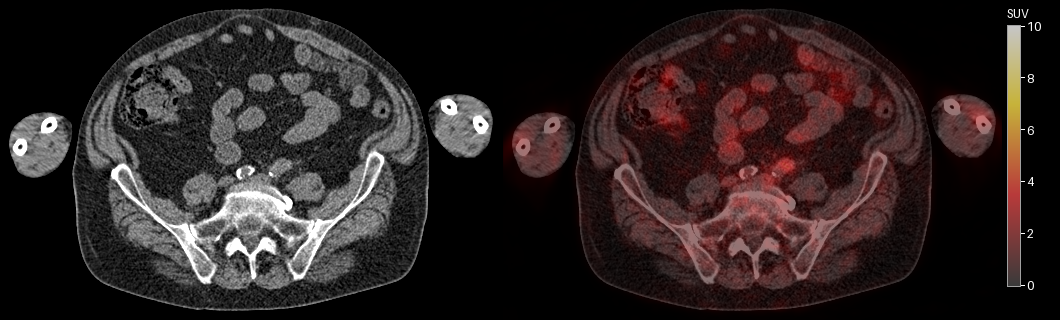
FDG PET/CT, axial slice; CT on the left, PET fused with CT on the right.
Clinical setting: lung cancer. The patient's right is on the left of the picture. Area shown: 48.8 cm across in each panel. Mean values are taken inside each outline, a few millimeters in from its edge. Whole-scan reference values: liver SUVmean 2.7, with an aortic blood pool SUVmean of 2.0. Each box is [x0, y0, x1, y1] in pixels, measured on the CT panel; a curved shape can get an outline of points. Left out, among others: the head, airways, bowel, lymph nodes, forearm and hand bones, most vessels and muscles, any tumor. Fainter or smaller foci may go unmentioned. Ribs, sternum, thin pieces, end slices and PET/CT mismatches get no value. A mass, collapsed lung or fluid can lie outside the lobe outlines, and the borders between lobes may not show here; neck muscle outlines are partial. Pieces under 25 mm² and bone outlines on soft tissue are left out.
The slice passes through the pelvis.
Left common iliac artery, [268, 159, 292, 176], SUVmean about 3.0, similar to the liver. Right common iliac artery: [236, 165, 254, 178]. The left common iliac vein is at [250, 173, 272, 186]. Right common iliac vein: [218, 176, 232, 186]. Left deep back muscles, [259, 257, 287, 287], SUVmean about 1.0. Right deep back muscles [218, 256, 247, 287]: SUVmean about 0.9. Left gluteus maximus, [311, 251, 357, 280], SUVmean about 0.7. Right gluteus maximus [148, 259, 190, 286]: SUVmean about 0.4. Left gluteus medius outline 384,173 389,174 394,184 394,198 383,224 372,235 331,255 322,256 328,234 373,195: SUVmean about 1.0. The right gluteus medius is at outline 110,190 121,193 150,224 172,237 183,250 186,261 176,263 155,250 128,240 111,218, SUVmean about 0.8. Left iliacus, outline 359,159 363,159 363,175 357,193 329,215 316,216 313,210 344,184, SUVmean about 0.8. Left psoas, [288, 174, 323, 199], SUVmean about 0.9. Right psoas [184, 174, 215, 203]: SUVmean about 0.8. Right iliacus, outline 141,184 154,197 170,200 186,211 189,218 179,223 153,209 145,199, SUVmean about 0.8. The left ilium is at outline 372,150 383,156 374,186 326,231 306,272 295,280 288,262 307,241 316,220 332,219 352,201 361,187 365,162, SUVmean about 1.1. The right ilium is at outline 122,162 129,167 141,195 154,213 170,224 187,225 194,243 215,265 209,283 199,280 175,234 133,201 111,176 113,168, SUVmean about 1.1. The sacrum is at [190, 190, 314, 244] and outline 264,237 274,241 274,253 259,250 255,254 255,269 252,272 248,256 241,250 235,250 230,255 225,250 228,242 238,239 250,254, SUVmean about 1.4.